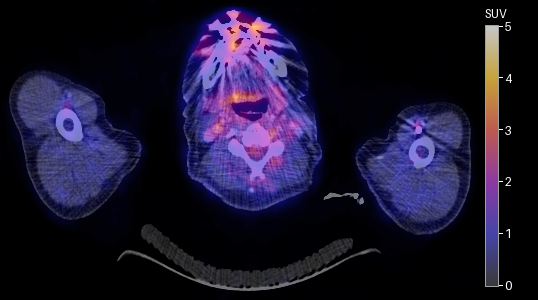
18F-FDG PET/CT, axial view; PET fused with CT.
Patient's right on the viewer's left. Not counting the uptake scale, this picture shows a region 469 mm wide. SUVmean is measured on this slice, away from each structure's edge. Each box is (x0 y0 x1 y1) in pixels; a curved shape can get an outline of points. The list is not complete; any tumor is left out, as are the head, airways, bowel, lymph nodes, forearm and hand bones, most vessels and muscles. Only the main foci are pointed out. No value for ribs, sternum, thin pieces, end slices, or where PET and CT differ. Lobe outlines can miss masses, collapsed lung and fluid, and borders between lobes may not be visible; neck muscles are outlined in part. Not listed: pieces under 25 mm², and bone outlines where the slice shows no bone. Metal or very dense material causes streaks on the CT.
Level of the middle cervical spine.
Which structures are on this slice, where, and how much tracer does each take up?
Anatomy and uptake:
Left deep back muscles (part): (266 164 279 181)
Right deep back muscles (part): (232 173 241 179)
Left humerus: (409 136 433 167); SUVmean 1.1
Right humerus: (56 108 82 142); SUVmean 1.0
Cervical vertebrae (parts of two levels): (243 124 267 143) and (262 137 268 146) and outline 232,139 244,148 248,158 254,162 261,160 268,152 269,145 277,140 281,140 282,150 265,160 261,168 264,178 255,175 251,179 252,168 245,157 229,150 228,145 and (243 139 250 144); SUVmean 1.6